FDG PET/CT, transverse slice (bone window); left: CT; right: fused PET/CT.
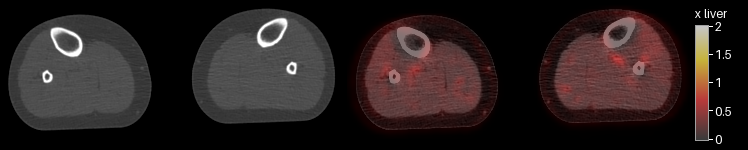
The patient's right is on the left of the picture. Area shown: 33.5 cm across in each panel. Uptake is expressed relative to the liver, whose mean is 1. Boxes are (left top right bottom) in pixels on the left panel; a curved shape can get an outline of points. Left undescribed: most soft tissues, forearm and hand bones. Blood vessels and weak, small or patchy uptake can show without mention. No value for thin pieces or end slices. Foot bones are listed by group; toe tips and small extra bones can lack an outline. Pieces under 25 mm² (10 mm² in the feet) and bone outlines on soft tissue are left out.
The slice passes through the lower legs.
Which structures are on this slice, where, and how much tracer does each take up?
| Structure | Location | Uptake |
|---|---|---|
| left fibula | (286 61 297 74) | - |
| right fibula | (42 70 53 83) | - |
| left tibia | (256 17 288 48) | mean uptake 0.1 times the liver's |
| right tibia | (50 26 82 57) | mean uptake 0.1 times the liver's |